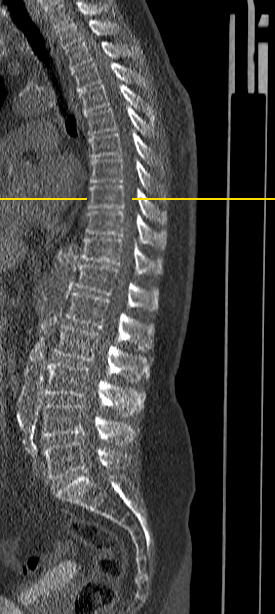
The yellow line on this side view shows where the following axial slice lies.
The line crosses the T9 vertebral body.
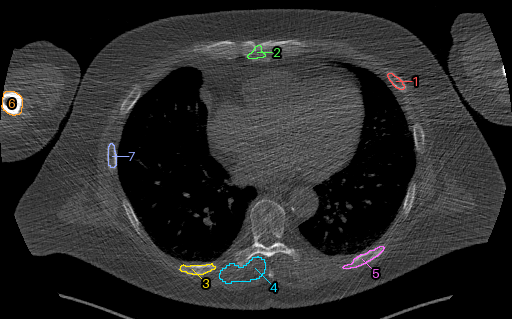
Transverse CT slice, bone window.
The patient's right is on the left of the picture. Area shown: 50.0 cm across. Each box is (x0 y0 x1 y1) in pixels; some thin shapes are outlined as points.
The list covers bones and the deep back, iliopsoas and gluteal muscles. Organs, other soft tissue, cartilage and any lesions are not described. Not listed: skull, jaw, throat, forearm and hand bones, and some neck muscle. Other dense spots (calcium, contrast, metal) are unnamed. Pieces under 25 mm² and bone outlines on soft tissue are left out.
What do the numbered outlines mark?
1: left 6th rib
2: sternum
3: right 9th rib
4: right deep back muscles
5: left 9th rib
6: right humerus
7: right 7th rib
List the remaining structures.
T9 vertebra: (237 200 299 266)
Left 7th rib: (414 124 423 149)
Left 8th rib: (403 183 414 213)
Right 6th rib: (121 88 140 112)
Right 8th rib: (123 200 139 232)
Left deep back muscles: (276 256 322 283)